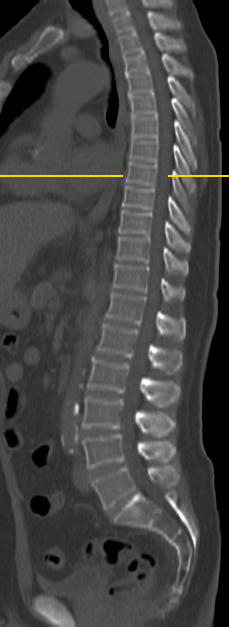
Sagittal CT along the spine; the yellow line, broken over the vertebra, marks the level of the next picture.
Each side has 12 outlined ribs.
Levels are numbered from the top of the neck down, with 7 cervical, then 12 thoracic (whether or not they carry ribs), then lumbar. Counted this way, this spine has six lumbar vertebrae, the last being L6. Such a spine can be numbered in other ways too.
The line crosses the T8 vertebral body.
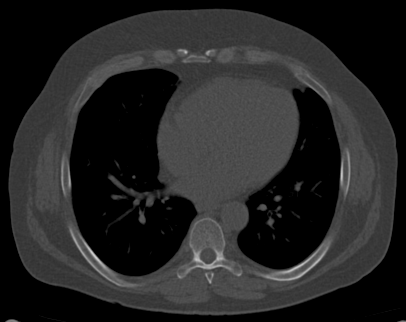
Axial CT, bone window.
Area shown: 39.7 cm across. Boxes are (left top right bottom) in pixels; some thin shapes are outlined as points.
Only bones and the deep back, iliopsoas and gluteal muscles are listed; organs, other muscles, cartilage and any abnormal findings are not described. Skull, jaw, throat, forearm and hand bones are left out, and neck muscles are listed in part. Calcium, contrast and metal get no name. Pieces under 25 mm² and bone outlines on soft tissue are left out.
| Structure | Location |
|---|---|
| part of T7 | (206 271 212 283) |
| T8 vertebra | (176 218 242 278) |
| left 6th rib | (304 74 331 103) |
| left 7th rib | (340 150 349 200) |
| left 8th rib | outline 327,239 328,247 320,260 300,277 273,280 253,272 289,270 305,262 |
| right 6th rib | (73 90 89 110) |
| right 7th rib | (61 158 71 197) |
| right 8th rib | outline 70,227 74,228 95,257 119,279 137,286 119,286 98,272 76,246 |
| sternum | (183 54 208 61) |
| left deep back muscles | (215 271 258 292) |
| right deep back muscles | (161 271 205 298) |